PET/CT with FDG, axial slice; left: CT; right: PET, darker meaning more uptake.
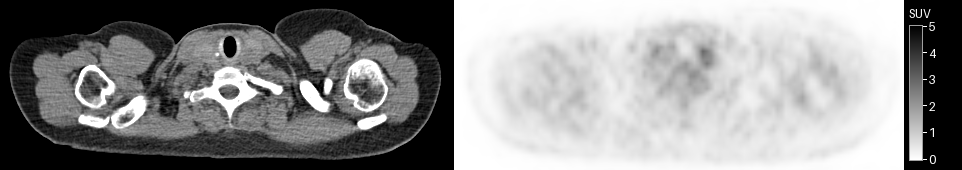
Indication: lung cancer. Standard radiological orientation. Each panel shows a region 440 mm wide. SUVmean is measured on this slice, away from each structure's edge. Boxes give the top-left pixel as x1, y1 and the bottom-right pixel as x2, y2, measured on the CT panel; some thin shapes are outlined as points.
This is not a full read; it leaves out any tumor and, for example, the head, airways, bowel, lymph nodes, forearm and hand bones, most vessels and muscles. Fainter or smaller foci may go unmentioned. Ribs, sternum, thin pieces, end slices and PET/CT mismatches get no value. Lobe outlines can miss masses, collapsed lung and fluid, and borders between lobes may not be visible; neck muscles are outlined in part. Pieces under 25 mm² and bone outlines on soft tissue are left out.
Lower neck and top of the chest.
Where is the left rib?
At x1=248 y1=75 x2=281 y2=94.
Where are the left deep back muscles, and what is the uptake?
At x1=237 y1=104 x2=264 y2=129; SUVmean 0.6.
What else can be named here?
Right deep back muscles: x1=194 y1=102 x2=222 y2=128; SUVmean 0.8
Right scapula: x1=79 y1=112 x2=110 y2=127
Left humerus: x1=344 y1=59 x2=387 y2=111; SUVmean 0.9
Left clavicle: x1=300 y1=80 x2=331 y2=111; SUVmean 0.8
Right humerus: x1=75 y1=65 x2=115 y2=110; SUVmean 1.0
Left scapula: x1=358 y1=114 x2=385 y2=128 and x1=324 y1=81 x2=330 y2=94
Right thyroid lobe: x1=207 y1=47 x2=215 y2=63
Vertebrae (parts of two levels): x1=214 y1=67 x2=238 y2=77 and outline 237,73 249,87 261,94 237,104 230,115 216,98 191,100 194,90 211,87 214,79 233,79
Right clavicle: x1=112 y1=96 x2=146 y2=127; SUVmean 0.8